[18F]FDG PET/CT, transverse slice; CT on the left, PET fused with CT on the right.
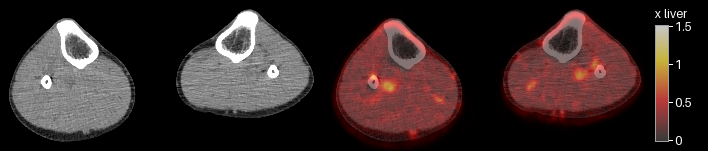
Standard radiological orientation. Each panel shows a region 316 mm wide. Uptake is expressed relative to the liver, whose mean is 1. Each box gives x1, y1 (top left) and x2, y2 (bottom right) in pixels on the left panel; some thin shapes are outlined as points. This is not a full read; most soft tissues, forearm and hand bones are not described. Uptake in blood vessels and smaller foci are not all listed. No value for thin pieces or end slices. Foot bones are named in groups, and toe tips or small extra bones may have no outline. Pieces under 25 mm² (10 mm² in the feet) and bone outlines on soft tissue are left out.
The slice passes through the lower legs.
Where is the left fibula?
At x1=267 y1=65 x2=277 y2=78.
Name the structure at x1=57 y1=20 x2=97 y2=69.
Right tibia, mean uptake 0.1 times the liver's.
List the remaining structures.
Left tibia: x1=215 y1=11 x2=257 y2=63; mean uptake 0.1 times the liver's
Right fibula: x1=41 y1=75 x2=50 y2=88